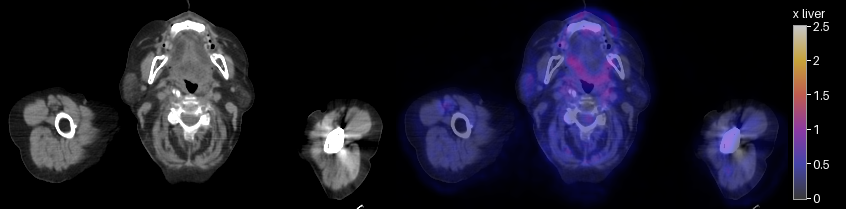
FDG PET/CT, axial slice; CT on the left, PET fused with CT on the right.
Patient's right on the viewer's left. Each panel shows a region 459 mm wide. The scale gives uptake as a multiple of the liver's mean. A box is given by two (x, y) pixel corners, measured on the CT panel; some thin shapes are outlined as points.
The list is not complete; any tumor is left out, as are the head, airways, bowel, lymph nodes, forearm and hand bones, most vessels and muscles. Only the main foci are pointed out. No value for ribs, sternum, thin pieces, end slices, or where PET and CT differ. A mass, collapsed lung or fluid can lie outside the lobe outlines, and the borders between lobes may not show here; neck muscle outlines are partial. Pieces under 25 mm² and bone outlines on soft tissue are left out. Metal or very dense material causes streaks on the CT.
Level of the middle cervical spine.
The left humerus is at (324, 129)-(343, 152), mean uptake 0.6 times the liver's. Right humerus (55, 113)-(74, 138): mean uptake 0.2 times the liver's. Cervical vertebrae (parts of three levels) at (185, 95)-(194, 102) and (168, 102)-(200, 124) and (206, 105)-(211, 109) and (182, 114)-(209, 139).